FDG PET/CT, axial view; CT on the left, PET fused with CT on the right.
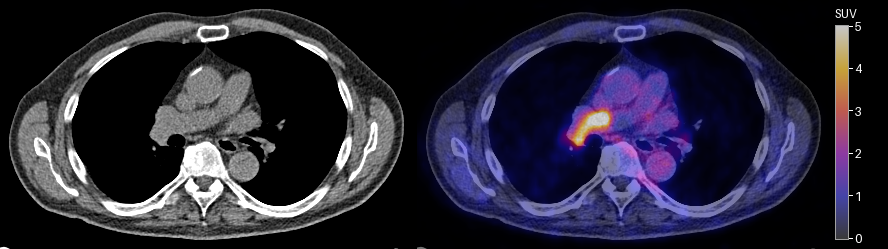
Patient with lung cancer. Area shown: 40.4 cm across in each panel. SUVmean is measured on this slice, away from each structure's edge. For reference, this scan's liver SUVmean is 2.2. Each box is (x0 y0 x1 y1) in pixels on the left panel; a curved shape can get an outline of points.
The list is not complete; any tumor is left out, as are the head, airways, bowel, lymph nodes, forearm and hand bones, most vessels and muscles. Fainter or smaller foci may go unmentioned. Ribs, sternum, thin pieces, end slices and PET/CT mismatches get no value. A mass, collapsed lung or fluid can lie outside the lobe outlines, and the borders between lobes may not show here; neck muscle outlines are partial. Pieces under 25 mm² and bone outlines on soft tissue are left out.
Chest.
The lower lobe of the left lung is at (243 142 334 204), mean SUV 0.2, well below the liver. The lower lobe of the right lung is at (77 137 183 203), mean SUV 0.4, well below the liver. The upper lobe of the left lung is at (209 33 345 159), mean SUV 0.2, well below the liver. Upper lobe of the right lung, (73 43 202 149), mean SUV 0.2, well below the liver. Aorta (186 68 220 102) and (229 151 259 181): mean SUV 1.6, below the liver. The pulmonary artery is at outline 237,71 248,73 249,86 234,112 203,129 161,135 160,125 166,120 213,107 227,77 and (267 143 274 152), mean SUV 1.3 away from the focus, below the liver. The left paraspinal muscles are at (209 199 248 223), mean SUV 0.5. The right paraspinal muscles are at (161 197 197 221), mean SUV 0.6. Left scapula at outline 373,123 377,128 375,147 366,155 360,170 350,179 361,162. Right scapula at outline 36,138 40,138 47,145 52,168 67,187 77,192 76,195 67,191 57,181 49,161 37,154 34,147. Sternum at (196 25 228 41). The vertebrae (parts of two levels) are at (184 142 223 176) and (186 179 197 189) and (210 180 222 189) and (187 188 222 213) and (167 194 177 203), mean SUV 0.6. The right ribs are at (89 48 125 73) and (64 96 77 121) and (69 150 86 183) and outline 181,168 186,173 185,180 159,207 121,215 104,204 143,202 173,181. Left ribs at (297 40 326 59) and (338 82 351 110) and (335 137 350 170) and outline 225,172 236,185 270,207 296,204 323,188 325,192 313,206 296,215 269,215 244,206 224,181.
A focus of increased uptake lies at the edge of the pulmonary artery, at (155 111 192 145); peak above the display maximum of SUV 5.